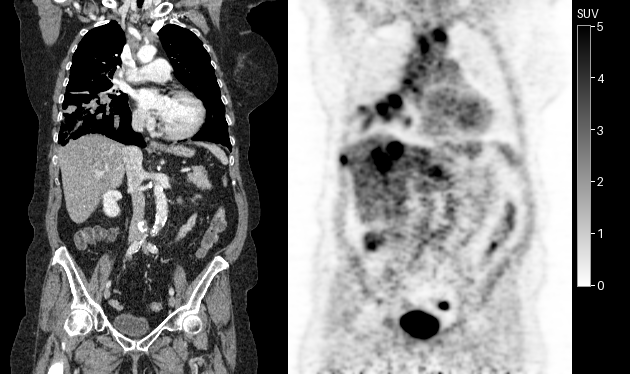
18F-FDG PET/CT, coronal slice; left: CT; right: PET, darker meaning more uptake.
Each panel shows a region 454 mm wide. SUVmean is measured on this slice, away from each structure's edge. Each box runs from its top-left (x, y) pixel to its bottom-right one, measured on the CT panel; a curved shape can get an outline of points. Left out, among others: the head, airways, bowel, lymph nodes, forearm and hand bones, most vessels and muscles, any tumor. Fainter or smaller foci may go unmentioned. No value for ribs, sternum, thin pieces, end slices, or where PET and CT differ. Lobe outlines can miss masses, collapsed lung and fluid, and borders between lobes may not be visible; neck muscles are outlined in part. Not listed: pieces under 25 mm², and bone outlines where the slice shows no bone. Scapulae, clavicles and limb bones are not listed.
The plane lies in the middle of the trunk.
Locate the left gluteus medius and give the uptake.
At (218, 273) to (228, 313); SUVmean 1.1.
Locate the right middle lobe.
Outline (109, 84) (111, 84) (109, 87) (111, 93) (123, 93) (127, 98) (123, 100) (122, 98) (113, 98) (109, 93) (97, 95) (84, 92) (66, 92) (76, 92) (93, 87) (108, 86).
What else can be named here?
Right iliac or femoral vein: (128, 234) to (136, 242) and (104, 288) to (109, 297)
Right iliopsoas: (75, 256) to (110, 301) and (67, 338) to (75, 350); SUVmean 1.6
Left iliac or femoral vein: (168, 295) to (174, 306) and (142, 240) to (148, 253)
Right upper lobe: (66, 21) to (124, 91); SUVmean 0.5, well below the liver
Left kidney: (196, 194) to (199, 197)
Left hip bone: outline (217, 255) (227, 263) (227, 266) (213, 275) (200, 299) (197, 311) (188, 313) (180, 328) (172, 330) (163, 328) (146, 351) (137, 349) (139, 340) (162, 323) (171, 312) (188, 302) (191, 293); SUVmean 1.9
Left atrium: (133, 88) to (169, 115); SUVmean 2.7, similar to the liver
Spleen: outline (200, 142) (218, 146) (223, 150) (227, 162) (225, 164) (222, 163) (209, 148); SUVmean 2.6, similar to the liver
Portal and splenic vein: (180, 167) to (192, 171)
Left iliac or femoral artery: (147, 242) to (157, 252) and (168, 287) to (173, 294)
Right hip bone: outline (61, 245) (64, 245) (89, 297) (99, 305) (110, 326) (119, 334) (132, 340) (132, 349) (124, 350) (116, 341) (116, 337) (108, 326) (97, 330) (92, 317) (90, 319) (86, 313) (71, 309) (73, 293) (71, 292) (67, 272) (59, 262) (53, 262) (55, 250); SUVmean 1.6
Vertebra: (138, 222) to (142, 231)
Liver: (59, 134) to (125, 222); SUVmean 2.9
Right gluteus medius: (40, 267) to (58, 320); SUVmean 1.3
Myocardium: outline (174, 90) (189, 91) (202, 101) (206, 109) (204, 122) (200, 128) (192, 135) (179, 139) (172, 138) (163, 132) (160, 126) (161, 119) (168, 129) (175, 132) (183, 132) (196, 124) (199, 117) (199, 109) (196, 103) (187, 96) (172, 96) (171, 94); SUVmean 1.5, below the liver
Right ribs: (94, 19) to (107, 25) and (80, 29) to (86, 35) and (71, 45) to (76, 51) and (66, 61) to (70, 68) and (63, 78) to (68, 85) and (59, 94) to (63, 102) and (57, 112) to (61, 120) and (54, 132) to (56, 141) and (53, 155) to (56, 163) and (54, 178) to (58, 183)
Right kidney: (102, 189) to (120, 216); SUVmean 3.2, similar to the liver
Left ribs: (170, 19) to (184, 26) and (191, 28) to (198, 35) and (203, 44) to (209, 50) and (210, 60) to (215, 68) and (217, 79) to (221, 86) and (221, 95) to (226, 103) and (225, 114) to (230, 124) and (229, 136) to (233, 143) and (230, 155) to (233, 164)
Left ventricle: (162, 97) to (198, 131); SUVmean 2.9, similar to the liver
Pancreas: (187, 167) to (210, 188); SUVmean 1.5, below the liver
Left iliopsoas: outline (208, 262) (209, 266) (206, 272) (192, 289) (187, 300) (182, 304) (176, 305) (174, 274) (177, 267) (181, 269) (188, 284) and (194, 327) to (209, 349); SUVmean 1.3
Right atrium: (132, 107) to (152, 124); SUVmean 2.3, below the liver
Right iliac or femoral artery: (126, 240) to (141, 255) and (105, 280) to (110, 287)
Right lower lobe: (58, 93) to (145, 145); SUVmean 0.8, well below the liver
Stomach: (163, 145) to (193, 156); SUVmean 2.9, similar to the liver
Inferior vena cava: (122, 146) to (143, 234) and (132, 120) to (143, 130); SUVmean 3.2, similar to the liver
Left upper lobe: (158, 23) to (219, 100); SUVmean 0.5, well below the liver
Right gluteus minimus: (55, 268) to (70, 312); SUVmean 1.2
Aorta: (153, 181) to (167, 231) and (137, 45) to (155, 62); SUVmean 2.9, similar to the liver
Left gluteus minimus: (205, 278) to (218, 317); SUVmean 1.0
Left lower lobe: (191, 93) to (230, 150); SUVmean 0.4, well below the liver
Pulmonary artery: (127, 58) to (169, 81); SUVmean 2.7, similar to the liver
There is a focus of increased uptake in the right lung field, in or next to the right lower lobe (peak above SUV 5, the top of the scale), at (87, 94) to (113, 119). Focal uptake at the edge of a right rib, at (52, 155) to (59, 163): peak above SUV 5, the top of the scale. A focus of increased uptake lies in the chest, left of the midline, next to the left upper lobe, at (143, 27) to (157, 42); peak above SUV 5, the top of the scale. There is a focus of increased uptake in the chest, near the midline, next to the aorta (peak above SUV 5, the top of the scale), at (130, 35) to (140, 56). There is a focus of increased uptake in the chest, right of the midline (peak above SUV 5, the top of the scale), at (115, 77) to (129, 91). There is a focus of increased uptake in the chest, near the midline, next to the pulmonary artery (peak SUV 4.7 in this picture), at (129, 64) to (135, 68).
There is also increased uptake at (79, 240) to (86, 248) (peak above SUV 5, the top of the scale), outside the named organs. Uptake is also increased at (112, 310) to (150, 338), (79, 141) to (115, 175), (140, 166) to (153, 177), (151, 302) to (159, 309) and (95, 180) to (98, 184) (highest among them: peak above SUV 5, the top of the scale).